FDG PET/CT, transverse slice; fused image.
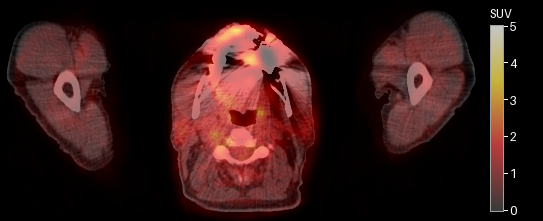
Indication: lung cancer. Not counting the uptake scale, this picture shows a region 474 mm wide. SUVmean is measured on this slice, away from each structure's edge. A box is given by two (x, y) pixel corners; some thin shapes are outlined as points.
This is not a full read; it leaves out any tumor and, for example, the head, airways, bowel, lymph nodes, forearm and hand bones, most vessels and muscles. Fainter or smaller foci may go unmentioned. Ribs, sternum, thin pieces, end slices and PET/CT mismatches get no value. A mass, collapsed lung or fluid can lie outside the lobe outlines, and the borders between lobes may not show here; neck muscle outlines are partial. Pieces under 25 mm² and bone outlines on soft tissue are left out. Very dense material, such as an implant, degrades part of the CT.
Level of the upper cervical spine.
Left humerus, (407, 62)-(430, 105), SUVmean 0.9. Right humerus (55, 70)-(80, 112): SUVmean 0.7. Cervical vertebrae (parts of two levels): (232, 129)-(249, 137) and (227, 138)-(240, 145) and (242, 140)-(255, 146) and (213, 146)-(228, 159) and (256, 147)-(268, 155) and (219, 152)-(234, 163) and (249, 152)-(265, 162).
Focal uptake at the level of the upper neck, over 4 cm in front of the spine, near the midline, at (231, 29)-(240, 32): peak SUV 3.4 in this picture. A focus of increased uptake lies at the level of the upper neck, over 4 cm in front of the spine, near the midline, at (247, 57)-(253, 62); peak SUV 3.2 in this picture.